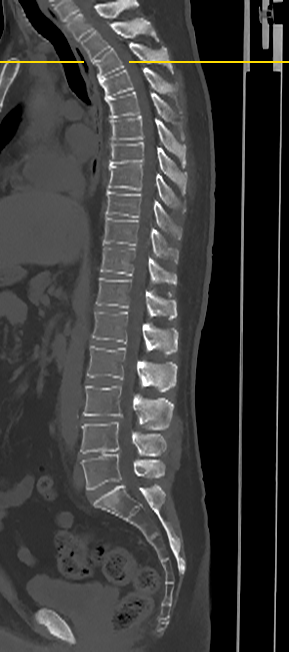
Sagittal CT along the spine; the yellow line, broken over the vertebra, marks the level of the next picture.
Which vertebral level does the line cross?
The line crosses the T3 vertebral body.
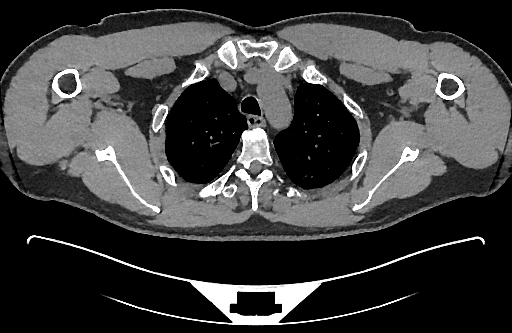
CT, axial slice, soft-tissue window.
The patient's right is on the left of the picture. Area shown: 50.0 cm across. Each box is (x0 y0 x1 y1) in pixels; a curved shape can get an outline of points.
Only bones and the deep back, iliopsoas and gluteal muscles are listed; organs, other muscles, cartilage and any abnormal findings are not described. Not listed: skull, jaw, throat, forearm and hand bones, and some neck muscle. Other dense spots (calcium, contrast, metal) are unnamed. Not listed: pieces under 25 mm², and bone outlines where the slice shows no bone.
The T3 vertebra is at (236 131 272 165) and (252 197 257 211). The part of T4 is at (222 183 237 198) and (258 169 271 179) and (272 186 281 198) and (238 168 249 179). Left rib 1: (302 63 327 84). Left rib 2: (345 95 362 117). The left rib 3 is at (351 151 365 179). Right rib 1 at (181 62 207 86). The right rib 2 is at (152 106 166 131). Right rib 3 at (161 166 176 185). Right rib 4: outline 233,167 221,191 207,196 200,195 204,188 217,181. Sternum at (236 40 278 58). The left clavicle is at (276 47 297 69). Right clavicle: (219 42 237 65). Left humerus: (436 73 464 99). The right humerus is at (52 68 80 98). Left scapula at outline 407,148 411,151 418,151 415,161 407,162 394,170 375,189 367,204 355,210 355,206 361,205 388,172 396,167. Right scapula at outline 109,148 114,151 115,161 135,193 143,202 155,206 158,211 147,207 136,198 114,165 108,162 101,164 98,161 96,151 105,151. The left paraspinal muscles are at (260 184 288 210). The right paraspinal muscles are at (220 184 250 211).